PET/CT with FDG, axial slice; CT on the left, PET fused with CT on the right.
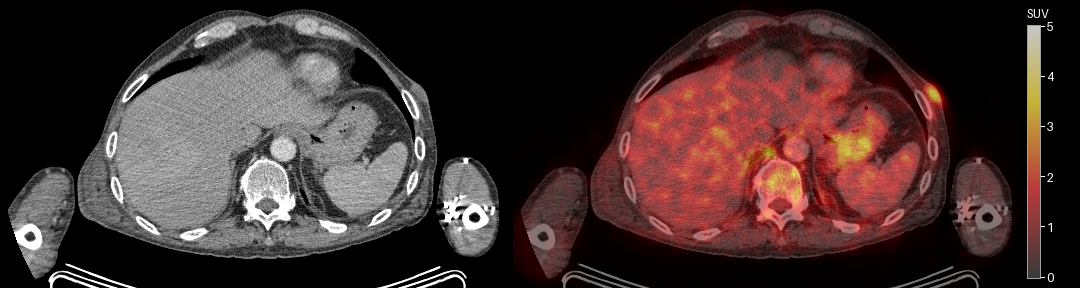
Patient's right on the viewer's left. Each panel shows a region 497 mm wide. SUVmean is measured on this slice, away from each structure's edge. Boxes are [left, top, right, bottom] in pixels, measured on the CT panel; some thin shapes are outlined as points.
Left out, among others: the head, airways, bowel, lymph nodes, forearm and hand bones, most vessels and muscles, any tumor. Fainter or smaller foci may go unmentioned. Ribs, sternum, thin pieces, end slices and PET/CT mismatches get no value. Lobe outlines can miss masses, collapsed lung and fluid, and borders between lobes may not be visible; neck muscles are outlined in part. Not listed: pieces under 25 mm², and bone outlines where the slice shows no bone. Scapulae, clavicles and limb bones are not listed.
Level of the lung bases and upper abdomen.
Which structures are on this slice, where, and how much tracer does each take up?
Structures:
Liver: [117, 52, 330, 225]; SUVmean about 1.5
Left lower lobe: [385, 86, 413, 131]
Right middle lobe: outline 192,58 200,58 190,68 158,78 156,82 147,82 152,76 174,62
Left upper lobe: [352, 50, 391, 86]
Spleen: [323, 143, 407, 214]; SUVmean about 1.6, similar to the liver
Stomach: [298, 103, 376, 168]; SUVmean about 2.2, above the liver
Myocardium: [306, 58, 342, 95]
Right ventricle: [283, 53, 320, 78]
Aorta: [271, 136, 296, 160]; SUVmean about 1.6, similar to the liver
Inferior vena cava: [228, 129, 248, 149]; SUVmean about 1.3, similar to the liver
Left deep back muscles: [274, 221, 328, 245]; SUVmean about 0.8
Right deep back muscles: [208, 223, 262, 245]; SUVmean about 0.8
Vertebra: [241, 159, 290, 228]; SUVmean about 2.4
Right ribs: [123, 75, 145, 102] and [107, 132, 116, 157] and [112, 178, 122, 203] and [137, 216, 159, 234] and [181, 229, 207, 239]
Left ribs: [401, 90, 417, 118] and [415, 138, 424, 160] and [408, 172, 417, 194] and [289, 197, 294, 208] and [369, 210, 390, 225] and [320, 219, 342, 232]